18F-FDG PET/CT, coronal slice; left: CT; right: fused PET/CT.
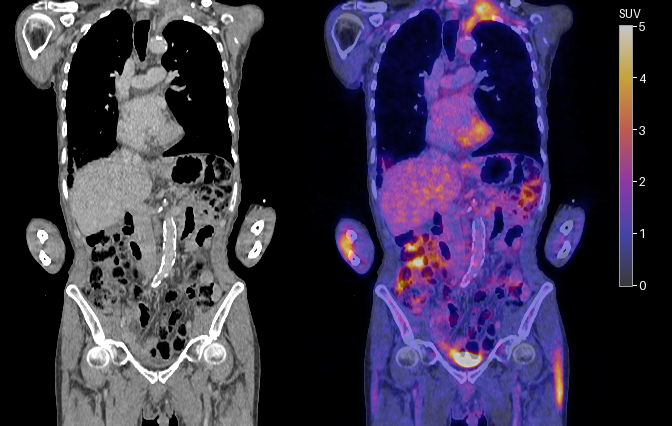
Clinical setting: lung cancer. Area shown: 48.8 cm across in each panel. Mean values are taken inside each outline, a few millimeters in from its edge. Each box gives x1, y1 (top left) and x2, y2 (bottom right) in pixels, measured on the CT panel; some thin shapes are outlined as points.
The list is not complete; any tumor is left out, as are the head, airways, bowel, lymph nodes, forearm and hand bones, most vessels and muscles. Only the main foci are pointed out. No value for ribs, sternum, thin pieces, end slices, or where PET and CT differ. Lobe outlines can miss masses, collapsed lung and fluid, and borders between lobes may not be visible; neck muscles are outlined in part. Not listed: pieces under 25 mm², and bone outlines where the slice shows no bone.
The plane lies in the middle of the trunk.
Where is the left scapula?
At x1=221 y1=13 x2=231 y2=23.
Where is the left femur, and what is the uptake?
At x1=203 y1=340 x2=225 y2=363; SUVmean about 0.5.
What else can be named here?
Right ribs: x1=99 y1=11 x2=109 y2=18 and x1=81 y1=24 x2=89 y2=31 and x1=70 y1=43 x2=75 y2=52 and x1=65 y1=64 x2=69 y2=72 and x1=63 y1=81 x2=67 y2=89 and x1=62 y1=99 x2=64 y2=108 and x1=63 y1=122 x2=65 y2=136 and x1=62 y1=148 x2=64 y2=160 and x1=63 y1=180 x2=67 y2=198
Left upper lobe: x1=161 y1=23 x2=227 y2=130; SUVmean about 0.5, well below the liver
Right femur: x1=87 y1=345 x2=109 y2=367; SUVmean about 0.6
Pancreas: x1=173 y1=184 x2=189 y2=198; SUVmean about 2.0, similar to the liver
Left external iliac vein: x1=187 y1=327 x2=191 y2=335
Right external iliac vein: x1=120 y1=327 x2=126 y2=337
Vertebra: x1=140 y1=0 x2=158 y2=3
Portal and splenic vein: x1=170 y1=186 x2=175 y2=190
Pulmonary artery: x1=129 y1=68 x2=164 y2=89; SUVmean about 1.5, below the liver
Right gluteus minimus: x1=71 y1=300 x2=84 y2=346; SUVmean about 0.9
Left clavicle: x1=201 y1=0 x2=210 y2=7
Right atrium: x1=115 y1=114 x2=144 y2=147; SUVmean about 1.5, below the liver
Right middle lobe: x1=65 y1=92 x2=116 y2=130; SUVmean about 0.4, well below the liver
Inferior vena cava: x1=132 y1=203 x2=155 y2=269 and x1=120 y1=150 x2=140 y2=164; SUVmean about 1.5, below the liver
Liver: x1=70 y1=154 x2=173 y2=235; SUVmean about 2.1
Left atrium: x1=126 y1=96 x2=165 y2=134; SUVmean about 1.8, similar to the liver
Left iliopsoas: x1=192 y1=300 x2=222 y2=333 and x1=211 y1=364 x2=229 y2=382; SUVmean about 0.8
Right hip bone: outline 70,283 75,285 81,297 97,317 104,339 122,342 126,350 140,366 149,372 156,373 154,382 150,382 130,361 125,363 112,361 109,353 107,354 105,349 95,341 79,304 73,297 68,296 66,292 66,287; SUVmean about 1.2
Right common iliac artery: x1=151 y1=272 x2=164 y2=286
Left ribs: x1=184 y1=17 x2=192 y2=22 and x1=202 y1=26 x2=210 y2=33 and x1=217 y1=43 x2=222 y2=52 and x1=223 y1=62 x2=226 y2=70 and x1=223 y1=79 x2=228 y2=87 and x1=226 y1=98 x2=230 y2=106 and x1=228 y1=116 x2=233 y2=132 and x1=231 y1=150 x2=236 y2=160 and x1=231 y1=182 x2=236 y2=207
Right upper lobe: x1=66 y1=9 x2=131 y2=95; SUVmean about 0.4, well below the liver
Left lower lobe: x1=163 y1=116 x2=233 y2=164; SUVmean about 0.3, well below the liver
Right scapula: x1=60 y1=13 x2=73 y2=25 and x1=33 y1=2 x2=47 y2=12; SUVmean about 1.0
Right iliopsoas: x1=90 y1=304 x2=118 y2=339 and x1=85 y1=372 x2=104 y2=387; SUVmean about 0.9
Right gluteus medius: x1=62 y1=312 x2=73 y2=354; SUVmean about 0.8
Aorta: x1=160 y1=214 x2=175 y2=271 and x1=149 y1=39 x2=166 y2=53; SUVmean about 1.6, below the liver
Left gluteus minimus: x1=226 y1=300 x2=239 y2=350; SUVmean about 0.8
Urinary bladder: x1=141 y1=357 x2=172 y2=367; peak over SUV 5, where the scale ends
Right humerus: x1=23 y1=11 x2=53 y2=59; SUVmean about 0.4
Left gluteus medius: x1=234 y1=302 x2=250 y2=344; SUVmean about 0.9
Left iliac artery: x1=187 y1=321 x2=191 y2=326
Myocardium: x1=153 y1=118 x2=182 y2=145; SUVmean about 2.8, above the liver
Right clavicle: x1=48 y1=2 x2=76 y2=12; SUVmean about 0.9
Right lower lobe: x1=68 y1=118 x2=114 y2=185; SUVmean about 0.5, well below the liver
Right iliac artery: x1=120 y1=317 x2=125 y2=326
Stomach: x1=157 y1=154 x2=205 y2=185; SUVmean about 1.0, below the liver
Left ventricle: x1=156 y1=122 x2=170 y2=136
Left ilium, acetabulum and pubic bone: outline 237,281 242,283 243,288 231,300 216,337 211,337 208,340 199,359 190,361 187,357 184,357 166,380 160,382 159,372 169,368 178,359 185,345 192,338 209,335 216,313 229,294 232,285; SUVmean about 1.2
There is a focus of increased uptake in the chest, left of the midline, next to the left upper lobe (peak over SUV 5, where the scale ends), at x1=156 y1=0 x2=187 y2=29. A focus of increased uptake lies in or next to an elbow, forearm or hand, at x1=34 y1=244 x2=40 y2=254; peak SUV 4.6 in this picture.
There is also increased uptake at x1=248 y1=377 x2=252 y2=401 and x1=90 y1=283 x2=93 y2=288 (brightest of these: peak over SUV 5, where the scale ends), outside the named organs. Uptake is also increased at x1=99 y1=257 x2=114 y2=265 and x1=99 y1=246 x2=105 y2=250 (brightest of these: peak over SUV 5, where the scale ends).